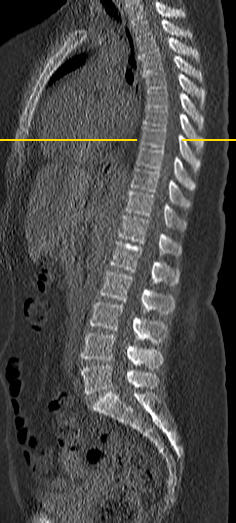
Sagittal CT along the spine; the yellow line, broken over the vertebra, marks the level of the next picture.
The line runs through the body of T8.
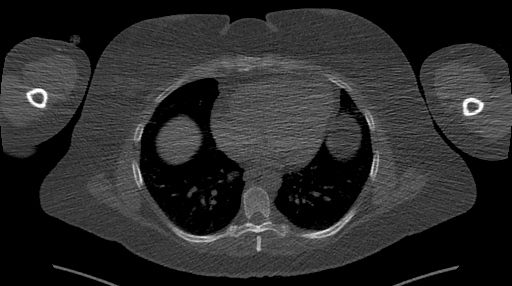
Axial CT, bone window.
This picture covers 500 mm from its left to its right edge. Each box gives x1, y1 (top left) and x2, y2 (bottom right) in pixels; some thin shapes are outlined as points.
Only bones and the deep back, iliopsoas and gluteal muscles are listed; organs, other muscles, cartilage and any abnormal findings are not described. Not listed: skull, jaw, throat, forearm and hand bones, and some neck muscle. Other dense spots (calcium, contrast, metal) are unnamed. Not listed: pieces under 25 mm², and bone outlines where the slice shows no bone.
Part of T7 at x1=257 y1=235 x2=260 y2=250. T8: x1=243 y1=186 x2=270 y2=218 and x1=232 y1=222 x2=285 y2=236. Left rib 5: x1=328 y1=75 x2=350 y2=90. The left rib 6 is at x1=365 y1=111 x2=374 y2=130. Left rib 7 at x1=371 y1=151 x2=379 y2=179. Left rib 8 at outline 352,209 354,209 354,213 351,218 333,234 320,238 309,238 298,234 313,234 328,229 344,219 and x1=283 y1=225 x2=289 y2=232. Right rib 5: x1=157 y1=82 x2=179 y2=101. Right rib 6 at x1=134 y1=123 x2=142 y2=141. The right rib 7 is at x1=132 y1=160 x2=142 y2=187. Right rib 8: outline 169,225 186,234 200,237 217,235 231,226 236,225 236,227 229,235 208,242 188,241 181,238. Sternum: x1=239 y1=58 x2=259 y2=70. Left humerus: x1=461 y1=96 x2=484 y2=116. Right humerus at x1=25 y1=87 x2=48 y2=108. Left paraspinal muscles: x1=263 y1=232 x2=297 y2=250. The right paraspinal muscles are at x1=220 y1=232 x2=254 y2=250.